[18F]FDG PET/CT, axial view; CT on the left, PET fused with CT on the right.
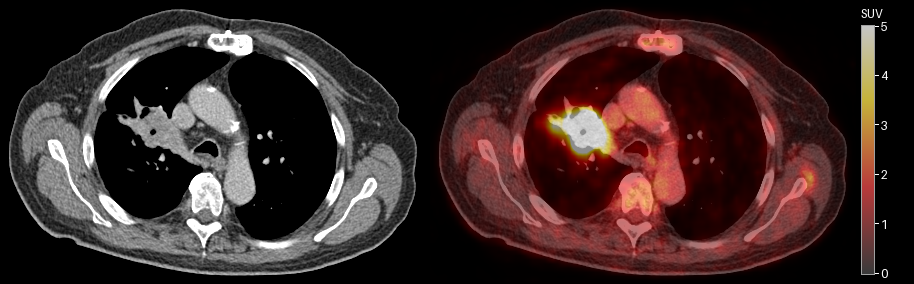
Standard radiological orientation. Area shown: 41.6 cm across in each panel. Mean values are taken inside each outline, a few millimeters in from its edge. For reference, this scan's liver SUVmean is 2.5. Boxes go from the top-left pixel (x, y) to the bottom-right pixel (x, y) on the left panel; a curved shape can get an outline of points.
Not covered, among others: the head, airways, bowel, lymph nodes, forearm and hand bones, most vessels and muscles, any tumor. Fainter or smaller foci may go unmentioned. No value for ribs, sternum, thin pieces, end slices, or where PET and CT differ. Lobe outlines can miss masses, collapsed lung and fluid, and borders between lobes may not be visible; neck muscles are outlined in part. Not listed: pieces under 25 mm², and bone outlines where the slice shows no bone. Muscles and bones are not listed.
Thoracic level.
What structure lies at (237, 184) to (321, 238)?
Left lower lobe, SUVmean 0.4, well below the liver.
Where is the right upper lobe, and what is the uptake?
At (95, 47) to (227, 195); SUVmean 0.7, well below the liver.
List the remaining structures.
Right lower lobe: (112, 191) to (182, 216); SUVmean 0.6, well below the liver
Left upper lobe: (229, 53) to (335, 199); SUVmean 0.5, well below the liver
Aorta: (189, 85) to (236, 132) and (225, 147) to (255, 204); SUVmean 1.9, below the liver
Increased uptake in the right lung field, in or next to the right upper lobe covers (120, 108) to (179, 154) (peak above SUV 5, the top of the scale).